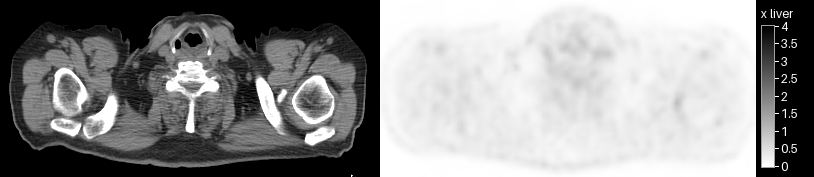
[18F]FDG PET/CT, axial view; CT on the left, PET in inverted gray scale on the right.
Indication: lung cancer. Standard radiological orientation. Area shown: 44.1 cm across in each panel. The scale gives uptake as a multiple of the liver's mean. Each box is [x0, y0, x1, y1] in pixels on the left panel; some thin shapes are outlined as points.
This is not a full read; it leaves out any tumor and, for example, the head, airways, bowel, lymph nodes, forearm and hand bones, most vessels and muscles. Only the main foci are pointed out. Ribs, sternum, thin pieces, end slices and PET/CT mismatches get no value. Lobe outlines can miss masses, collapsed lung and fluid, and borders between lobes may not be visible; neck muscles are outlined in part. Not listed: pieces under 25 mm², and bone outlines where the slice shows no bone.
Lower neck.
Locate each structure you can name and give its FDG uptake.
Anatomy and uptake:
Left paraspinal muscles (part): [198, 95, 220, 126]; about 0.5 x liver
Right paraspinal muscles (part): [160, 96, 184, 126]; about 0.4 x liver
Left clavicle: [258, 79, 283, 132]; about 0.3 x liver
Right clavicle: [83, 96, 116, 137]; about 0.3 x liver
Left humerus: [292, 75, 333, 124]; about 0.4 x liver
Right humerus: [54, 68, 87, 116]; about 0.4 x liver
Left scapula: [306, 125, 333, 143]; about 0.3 x liver
Right scapula: [52, 115, 80, 134]; about 0.3 x liver
Cervical vertebrae (parts of three levels): [184, 62, 199, 65] and [165, 64, 218, 92] and [173, 82, 182, 89] and [186, 102, 193, 132]; about 0.7 x liver